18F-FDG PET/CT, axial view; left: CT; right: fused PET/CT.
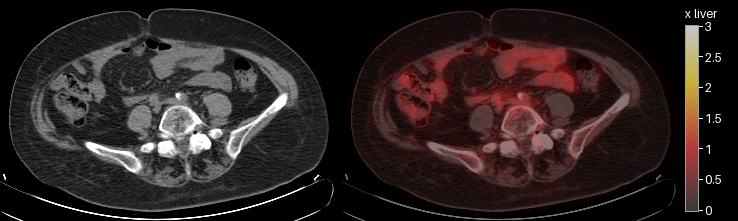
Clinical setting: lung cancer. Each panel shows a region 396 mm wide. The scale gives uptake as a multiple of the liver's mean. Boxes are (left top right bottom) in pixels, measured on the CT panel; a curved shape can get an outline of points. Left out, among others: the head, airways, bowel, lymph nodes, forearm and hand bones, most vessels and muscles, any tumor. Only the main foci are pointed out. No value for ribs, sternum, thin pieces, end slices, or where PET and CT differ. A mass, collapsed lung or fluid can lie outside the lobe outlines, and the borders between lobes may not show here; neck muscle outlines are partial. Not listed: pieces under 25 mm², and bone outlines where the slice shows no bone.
Level of the iliac crests.
Structures:
Left common iliac artery: (175 92 187 100)
Right iliac artery: (149 94 158 103)
Left common iliac vein: (166 98 186 104)
Right common iliac vein: (153 103 160 112)
Left deep back muscles: (194 153 227 179); mean uptake 0.2 times the liver's
Right deep back muscles: (143 158 184 186); mean uptake 0.3 times the liver's
Left gluteus medius: (247 120 268 141)
Right gluteus medius: (99 156 116 163)
Left psoas: (204 94 229 122); mean uptake 0.2 times the liver's
Right psoas: (129 106 151 133); mean uptake 0.2 times the liver's
Left ilium: outline 281,96 286,96 284,104 252,127 244,137 239,152 232,156 227,149 231,133 254,121; mean uptake 0.3 times the liver's
Right ilium: outline 86,143 130,152 138,160 140,168 135,172 131,171 114,158 91,150; mean uptake 0.4 times the liver's
Sacrum: (141 143 155 152) and (158 142 171 150) and (210 130 221 137)
Vertebra: (159 106 201 135) and (190 141 205 153) and (162 147 175 157); mean uptake 0.4 times the liver's